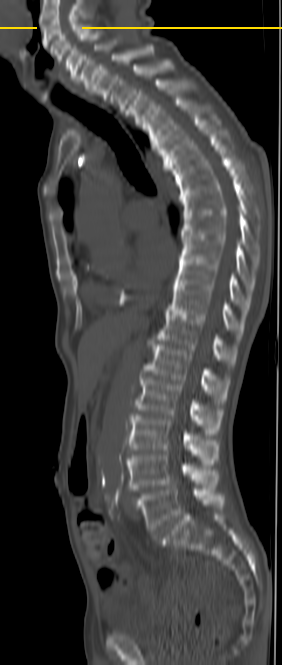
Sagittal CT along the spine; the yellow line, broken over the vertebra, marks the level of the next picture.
Level: C3.
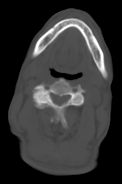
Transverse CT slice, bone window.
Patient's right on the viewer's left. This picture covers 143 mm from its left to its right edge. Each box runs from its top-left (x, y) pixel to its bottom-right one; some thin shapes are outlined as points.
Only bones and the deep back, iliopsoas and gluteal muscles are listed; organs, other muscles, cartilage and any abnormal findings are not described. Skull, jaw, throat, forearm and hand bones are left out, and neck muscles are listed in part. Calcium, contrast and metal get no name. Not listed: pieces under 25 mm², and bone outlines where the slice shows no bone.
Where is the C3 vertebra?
At (35, 79) to (84, 112).
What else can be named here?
Part of C4: (33, 91) to (45, 108) and (52, 111) to (64, 126)